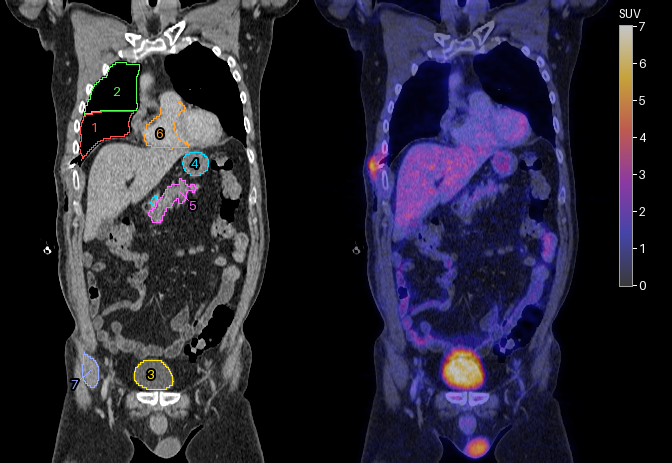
PET/CT with FDG, coronal reformat; CT on the left, PET fused with CT on the right.
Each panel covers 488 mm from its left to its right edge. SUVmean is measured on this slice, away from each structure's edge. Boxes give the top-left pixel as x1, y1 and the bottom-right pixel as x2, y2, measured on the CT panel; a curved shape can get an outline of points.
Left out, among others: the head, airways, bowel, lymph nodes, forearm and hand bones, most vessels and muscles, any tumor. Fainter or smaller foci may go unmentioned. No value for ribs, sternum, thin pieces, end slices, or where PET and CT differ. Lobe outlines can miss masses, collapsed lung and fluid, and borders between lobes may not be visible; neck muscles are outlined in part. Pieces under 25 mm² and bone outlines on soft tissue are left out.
The plane lies in the front part of the trunk.
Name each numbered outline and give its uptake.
1: right middle lobe, SUVmean about 0.4, well below the liver
2: right upper lobe, SUVmean about 0.4, well below the liver
3: urinary bladder, peak over SUV 7, where the scale ends
4: stomach, SUVmean about 2.0, similar to the liver
5: pancreas, SUVmean about 1.3, below the liver
6: right ventricle, SUVmean about 1.6, below the liver
7: right iliopsoas
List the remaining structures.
Gallbladder: x1=96 y1=217 x2=113 y2=239; SUVmean about 1.5, below the liver
Liver: x1=83 y1=144 x2=188 y2=241; SUVmean about 2.3
Left upper lobe: x1=165 y1=43 x2=244 y2=143; SUVmean about 0.3, well below the liver
Myocardium: x1=175 y1=107 x2=222 y2=145; SUVmean about 1.7, below the liver
Right atrium: x1=129 y1=109 x2=145 y2=136; SUVmean about 1.3, below the liver
Left ventricle: x1=186 y1=112 x2=216 y2=141; SUVmean about 2.0, similar to the liver
Aorta: x1=138 y1=73 x2=151 y2=106
Left external iliac or femoral artery: x1=209 y1=377 x2=215 y2=393
Right external iliac or femoral artery: x1=101 y1=375 x2=109 y2=398
Portal and splenic vein: x1=126 y1=174 x2=133 y2=177
Pulmonary artery: x1=159 y1=92 x2=180 y2=102; SUVmean about 1.2, below the liver
Left iliopsoas: x1=223 y1=354 x2=234 y2=374
Left pubic bone: x1=160 y1=392 x2=180 y2=406; SUVmean about 1.7
Right pubic bone: x1=137 y1=392 x2=157 y2=406; SUVmean about 1.8
Left clavicle: x1=164 y1=21 x2=184 y2=44; SUVmean about 0.6
Right clavicle: x1=125 y1=34 x2=139 y2=46; SUVmean about 0.9
Sternum: x1=134 y1=39 x2=166 y2=59
Right ribs: x1=118 y1=51 x2=120 y2=57 and x1=102 y1=64 x2=107 y2=74 and x1=85 y1=84 x2=91 y2=93 and x1=79 y1=101 x2=84 y2=111 and x1=74 y1=120 x2=78 y2=132 and x1=73 y1=141 x2=77 y2=153 and x1=73 y1=171 x2=77 y2=186
Left ribs: x1=182 y1=37 x2=197 y2=44 and x1=212 y1=47 x2=219 y2=55 and x1=228 y1=56 x2=234 y2=66 and x1=233 y1=71 x2=239 y2=80 and x1=240 y1=92 x2=245 y2=102 and x1=243 y1=116 x2=249 y2=132 and x1=247 y1=148 x2=253 y2=162 and x1=249 y1=187 x2=256 y2=201
Increased uptake in or close to the urinary bladder lies at x1=134 y1=351 x2=173 y2=387; peak over SUV 7, where the scale ends.
Focal uptake in the lower chest or upper abdomen, right of the midline, at x1=59 y1=159 x2=66 y2=171: peak SUV 5.9 in this picture. There is a focus of increased uptake in the region below the hip bones, left of the midline (peak SUV 5.3 in this picture), at x1=160 y1=441 x2=176 y2=455.